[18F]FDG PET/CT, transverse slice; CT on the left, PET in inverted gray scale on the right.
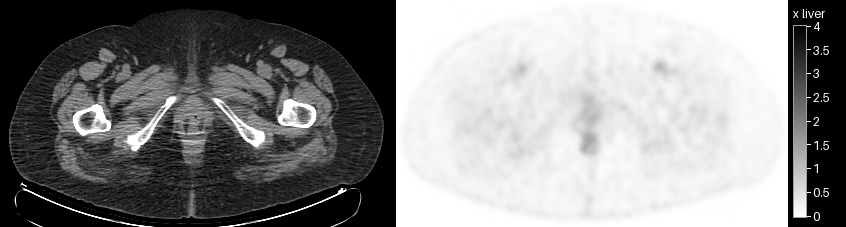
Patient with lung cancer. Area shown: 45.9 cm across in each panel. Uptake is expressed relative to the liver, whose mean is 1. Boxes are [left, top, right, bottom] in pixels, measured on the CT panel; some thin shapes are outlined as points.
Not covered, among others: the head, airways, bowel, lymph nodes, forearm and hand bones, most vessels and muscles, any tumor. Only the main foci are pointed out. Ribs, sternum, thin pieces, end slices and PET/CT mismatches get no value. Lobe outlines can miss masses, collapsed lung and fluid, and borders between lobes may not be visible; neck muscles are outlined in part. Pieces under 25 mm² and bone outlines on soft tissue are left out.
Pelvic level.
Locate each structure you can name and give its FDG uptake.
Outlined structures:
- Left gluteus maximus: [240, 135, 332, 180]; mean uptake 0.3 times the liver's
- Right gluteus maximus: [59, 143, 149, 183]; mean uptake 0.3 times the liver's
- Left iliopsoas: [281, 89, 288, 99]
- Left inferior pubic (ischiopubic) ramus and ischium: outline 212,98 221,100 246,125 261,131 264,135 263,141 258,146 246,141; mean uptake 0.4 times the liver's
- Right inferior pubic (ischiopubic) ramus and ischium: outline 173,96 177,98 157,121 146,141 136,150 131,149 126,142 128,136 146,126 167,99; mean uptake 0.5 times the liver's
- Left femur: [279, 99, 316, 128]; mean uptake 0.4 times the liver's
- Right femur: [73, 104, 110, 134]; mean uptake 0.5 times the liver's